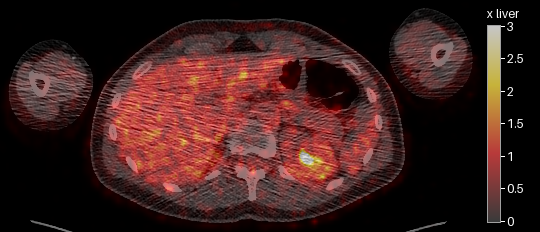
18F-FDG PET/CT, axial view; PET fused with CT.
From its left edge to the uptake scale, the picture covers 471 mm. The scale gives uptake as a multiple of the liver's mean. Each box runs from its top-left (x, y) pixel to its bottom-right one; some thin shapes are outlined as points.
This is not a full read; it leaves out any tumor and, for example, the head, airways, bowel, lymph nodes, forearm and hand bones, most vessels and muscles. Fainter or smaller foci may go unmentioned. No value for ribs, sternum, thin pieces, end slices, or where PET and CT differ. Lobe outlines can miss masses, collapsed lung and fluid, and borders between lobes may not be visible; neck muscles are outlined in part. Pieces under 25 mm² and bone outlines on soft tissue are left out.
The slice passes through the abdomen.
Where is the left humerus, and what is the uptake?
At (430, 43) to (452, 66); mean uptake 0.3 times the liver's.
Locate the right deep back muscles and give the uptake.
At (187, 176) to (246, 206); mean uptake 0.2 times the liver's.
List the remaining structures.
Pancreas: (287, 101) to (341, 137); mean uptake 0.6 times the liver's
Left adrenal gland: (284, 116) to (294, 123)
Left ribs: (343, 60) to (360, 75) and (368, 88) to (376, 101) and (375, 116) to (380, 130) and (363, 150) to (371, 163) and (278, 166) to (293, 179) and (326, 179) to (342, 189)
Spleen: (338, 104) to (373, 169); mean uptake 0.7 times the liver's
Left kidney: (281, 129) to (333, 175); mean uptake 1.0 times the liver's
Aorta: (256, 104) to (280, 125); mean uptake 0.7 times the liver's
Right ribs: (132, 64) to (149, 78) and (112, 93) to (120, 107) and (109, 125) to (116, 139) and (126, 157) to (137, 172) and (206, 170) to (220, 178) and (164, 184) to (180, 192)
Inferior vena cava: (215, 112) to (238, 134); mean uptake 1.0 times the liver's
Left deep back muscles: (258, 177) to (317, 207); mean uptake 0.2 times the liver's
Vertebra: (231, 134) to (276, 158) and (238, 168) to (263, 200)
Right humerus: (29, 71) to (50, 96); mean uptake 0.3 times the liver's
Liver: (118, 53) to (294, 183); here 1.0 times the whole liver's mean
Stomach: (278, 58) to (307, 103); mean uptake 0.4 times the liver's
Increased uptake in or close to the left kidney lies at (299, 150) to (320, 165); peak over 3 x liver, where the scale ends.